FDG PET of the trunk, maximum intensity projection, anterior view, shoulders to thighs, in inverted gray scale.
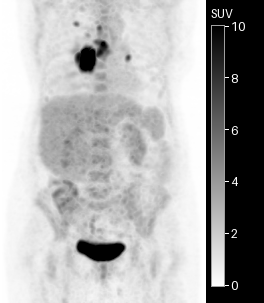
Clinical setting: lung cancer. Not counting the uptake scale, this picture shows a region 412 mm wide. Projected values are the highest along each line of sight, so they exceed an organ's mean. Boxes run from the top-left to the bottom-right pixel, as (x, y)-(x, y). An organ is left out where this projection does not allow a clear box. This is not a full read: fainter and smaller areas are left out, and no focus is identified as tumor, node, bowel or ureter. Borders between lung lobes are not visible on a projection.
Organs that stand out:
Liver: (35, 89)-(135, 185); around SUV 3.1 as projected
Spleen: (121, 104)-(166, 143); around SUV 2.6 as projected
Left kidney: (118, 119)-(149, 171); SUV up to 4.6 here
Right kidney: (52, 119)-(86, 174); SUV up to 5.7 here
Bladder: (74, 238)-(125, 263); peak above the display maximum of SUV 10
An area of increased uptake lies in the chest, right of the midline, covering (80, 24)-(111, 62); peak above the display maximum of SUV 10. There is a focus of increased uptake in the left lung field, in or next to the lower lobe of the left lung (SUV up to 7.6 here), at (124, 54)-(130, 62). A focus of increased uptake lies in the right lung field, in or next to the upper lobe of the right lung, at (72, 20)-(79, 26); SUV up to 6.0 here.
Further increased uptake at (56, 196)-(72, 213), (51, 188)-(64, 198), (62, 179)-(72, 191), (70, 187)-(78, 197) and (100, 263)-(105, 272) (highest among them: SUV up to 5.8 here) lies outside the named organs, though on this projection it may overlap them.